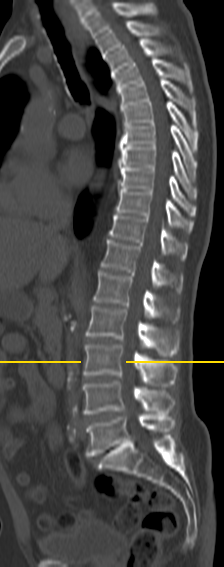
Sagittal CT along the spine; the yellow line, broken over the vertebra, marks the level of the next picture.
Level: L3.
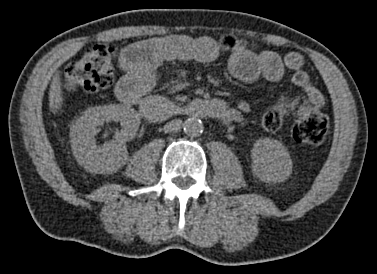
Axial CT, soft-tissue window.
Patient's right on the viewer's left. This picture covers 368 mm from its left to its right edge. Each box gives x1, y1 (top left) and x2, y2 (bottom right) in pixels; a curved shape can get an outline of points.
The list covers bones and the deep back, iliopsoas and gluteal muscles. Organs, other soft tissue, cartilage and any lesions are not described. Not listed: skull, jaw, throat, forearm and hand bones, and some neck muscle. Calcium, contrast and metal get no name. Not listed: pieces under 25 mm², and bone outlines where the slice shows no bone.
| Structure | Location |
|---|---|
| L3 vertebra | outline 179,141 200,145 206,161 204,185 209,189 202,189 197,197 190,195 186,199 181,228 181,201 177,195 165,197 167,190 164,188 130,194 133,190 158,185 163,176 165,150 168,145 |
| left deep back muscles | x1=187 y1=199 x2=253 y2=246 |
| right deep back muscles | x1=104 y1=198 x2=177 y2=240 |
| left psoas | x1=208 y1=142 x2=243 y2=189 |
| right psoas | x1=125 y1=141 x2=161 y2=181 |